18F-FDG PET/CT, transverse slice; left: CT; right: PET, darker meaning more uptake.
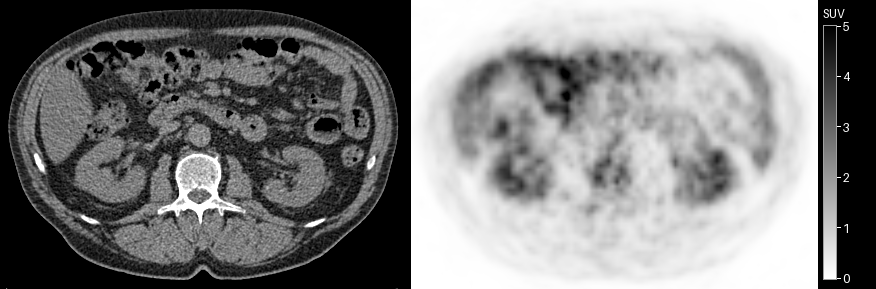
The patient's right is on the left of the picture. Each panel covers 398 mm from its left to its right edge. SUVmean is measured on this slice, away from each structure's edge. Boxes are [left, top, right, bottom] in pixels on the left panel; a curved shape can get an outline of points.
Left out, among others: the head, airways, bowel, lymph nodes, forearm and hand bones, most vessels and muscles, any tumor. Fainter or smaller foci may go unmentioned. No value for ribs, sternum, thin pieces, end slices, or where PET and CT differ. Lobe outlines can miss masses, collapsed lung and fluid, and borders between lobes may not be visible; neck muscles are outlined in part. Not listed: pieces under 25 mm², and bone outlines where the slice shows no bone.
The slice passes through the abdomen.
Left kidney, [263, 146, 325, 206], SUVmean 2.9. The right kidney is at [75, 137, 145, 202], SUVmean 2.9. Liver, [40, 67, 91, 163], SUVmean 2.3. Aorta [187, 123, 209, 146]: SUVmean 1.7. Inferior vena cava at [160, 121, 177, 134]. Left deep back muscles, [206, 214, 286, 260], SUVmean 0.6. Right deep back muscles, [118, 215, 197, 260], SUVmean 0.7. Left psoas, [226, 158, 249, 197], SUVmean 0.7. Right psoas, [150, 160, 171, 200], SUVmean 0.7. Vertebra outline 192,153 216,159 220,167 217,197 242,211 224,208 220,214 217,206 209,206 202,210 200,222 197,212 191,208 180,209 177,216 174,209 158,213 161,207 174,203 180,196 175,170 178,163: SUVmean 2.6. Right ribs: [35, 153, 43, 169] and [81, 215, 97, 222]. The left ribs are at [367, 155, 374, 168] and [306, 218, 323, 225].
Increased uptake in or close to the left kidney lies at [304, 156, 307, 162]; peak SUV 4.3 in this picture. Increased uptake in or close to the right kidney lies at [93, 169, 99, 177]; peak SUV 4.1 in this picture.
There is increased uptake outside the named organs at [146, 64, 168, 101], [115, 60, 141, 66] and [151, 105, 157, 113] (brightest of these: peak above SUV 5, the top of the scale).